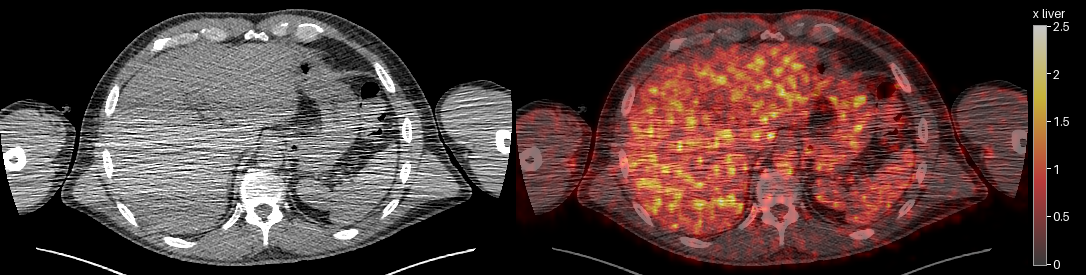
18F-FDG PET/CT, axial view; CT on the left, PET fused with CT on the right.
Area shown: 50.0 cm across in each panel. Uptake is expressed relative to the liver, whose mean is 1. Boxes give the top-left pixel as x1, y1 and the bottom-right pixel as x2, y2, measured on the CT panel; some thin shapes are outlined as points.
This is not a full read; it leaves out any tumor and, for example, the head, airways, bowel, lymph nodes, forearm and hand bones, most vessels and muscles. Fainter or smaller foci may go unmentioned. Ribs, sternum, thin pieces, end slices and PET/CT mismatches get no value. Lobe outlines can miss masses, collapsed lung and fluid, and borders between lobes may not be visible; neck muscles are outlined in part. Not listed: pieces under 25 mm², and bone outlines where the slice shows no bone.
Abdomen.
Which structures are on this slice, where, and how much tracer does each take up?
On this slice:
- Liver: x1=112 y1=43 x2=301 y2=232; here 1.0 times the whole liver's mean
- Spleen: x1=296 y1=146 x2=397 y2=225; about 0.7 x liver
- Stomach with its contents: x1=287 y1=55 x2=358 y2=174; about 0.9 x liver; in or next to it: up to 2.2 x liver
- Aorta: x1=258 y1=143 x2=283 y2=168; about 0.9 x liver
- IVC: x1=232 y1=143 x2=244 y2=156
- Left paraspinal muscles: x1=271 y1=222 x2=327 y2=249; about 0.3 x liver
- Right paraspinal muscles: x1=206 y1=226 x2=260 y2=252; about 0.3 x liver
- Left humerus: x1=495 y1=129 x2=510 y2=153; about 0.2 x liver
- Right humerus: x1=3 y1=147 x2=26 y2=170; about 0.2 x liver
- Sternum: x1=246 y1=31 x2=266 y2=39
- Vertebrae (parts of two levels): outline 251,173 254,173 251,176 253,178 248,183 257,186 245,189 248,193 259,190 257,196 276,198 274,203 280,212 276,217 269,217 274,207 260,201 253,207 254,214 259,218 246,218 248,212 243,205 241,187 244,178 and x1=248 y1=218 x2=280 y2=243
- Right ribs: x1=106 y1=87 x2=117 y2=114 and x1=103 y1=152 x2=113 y2=177 and x1=118 y1=204 x2=136 y2=225 and x1=223 y1=204 x2=243 y2=228 and x1=164 y1=238 x2=194 y2=246
- Left ribs: x1=375 y1=64 x2=394 y2=91 and x1=403 y1=119 x2=411 y2=141 and x1=400 y1=164 x2=410 y2=183 and x1=381 y1=199 x2=397 y2=217 and x1=334 y1=230 x2=356 y2=238